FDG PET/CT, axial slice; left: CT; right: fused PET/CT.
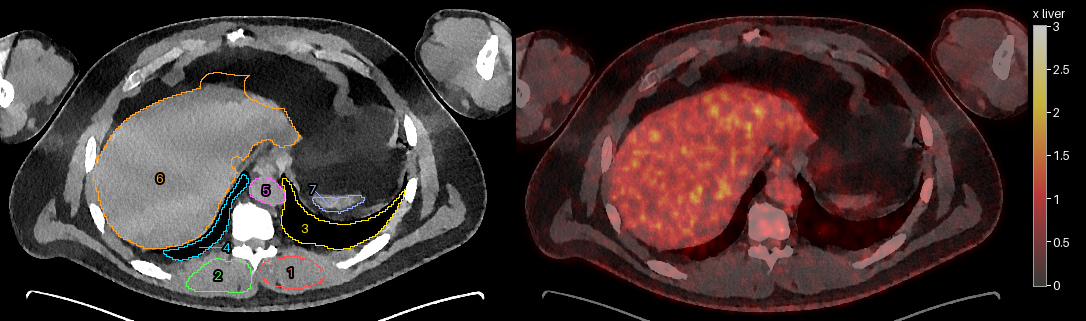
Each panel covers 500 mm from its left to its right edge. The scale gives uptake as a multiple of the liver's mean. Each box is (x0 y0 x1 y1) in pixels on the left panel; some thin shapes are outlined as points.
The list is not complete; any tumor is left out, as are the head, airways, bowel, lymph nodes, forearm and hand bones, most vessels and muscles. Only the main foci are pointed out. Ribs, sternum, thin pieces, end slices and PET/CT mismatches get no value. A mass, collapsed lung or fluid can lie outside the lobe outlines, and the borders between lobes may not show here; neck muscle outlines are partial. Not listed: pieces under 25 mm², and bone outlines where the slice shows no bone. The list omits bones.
Lower chest and upper abdomen.
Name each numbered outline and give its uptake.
1: left deep back muscles, mean uptake 0.2 times the liver's
2: right deep back muscles, mean uptake 0.2 times the liver's
3: left lower lobe, mean uptake 0.3 times the liver's
4: right lower lobe
5: aorta, mean uptake 0.9 times the liver's
6: liver, here 1.0 times the whole liver's mean
7: spleen
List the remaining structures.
Inferior vena cava: (232 157 241 167)